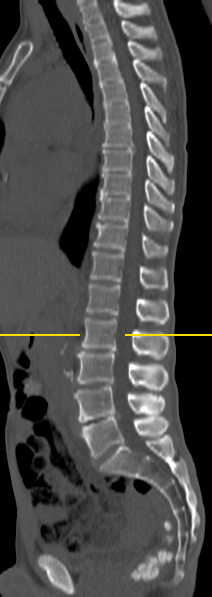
The yellow line on this side view shows where the following axial slice lies.
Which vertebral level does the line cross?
The line runs through the body of L2.
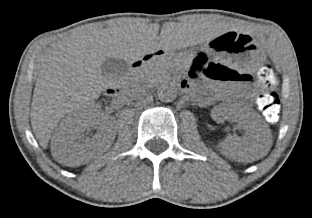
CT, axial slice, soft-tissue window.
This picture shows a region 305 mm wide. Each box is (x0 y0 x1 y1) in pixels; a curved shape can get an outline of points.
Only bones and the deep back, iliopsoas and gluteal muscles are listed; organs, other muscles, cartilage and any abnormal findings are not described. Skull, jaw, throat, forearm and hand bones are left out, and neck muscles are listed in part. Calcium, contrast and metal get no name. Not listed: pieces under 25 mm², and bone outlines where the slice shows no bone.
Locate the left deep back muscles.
At (162 161 236 198).
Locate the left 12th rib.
At (247 167 255 171).
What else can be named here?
Left 11th rib: (280 127 287 137)
Right psoas: (117 112 132 146)
L2 vertebra: outline 154,108 170,109 176,123 177,143 186,151 205,158 163,157 157,164 159,188 154,188 154,164 148,157 124,154 137,143 141,114
Right deep back muscles: (80 161 152 197)
Right 12th rib: (62 170 73 175)
Left psoas: (180 112 202 146)
Right 11th rib: (26 130 36 145)